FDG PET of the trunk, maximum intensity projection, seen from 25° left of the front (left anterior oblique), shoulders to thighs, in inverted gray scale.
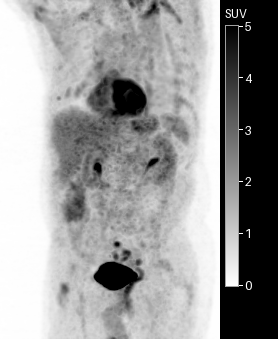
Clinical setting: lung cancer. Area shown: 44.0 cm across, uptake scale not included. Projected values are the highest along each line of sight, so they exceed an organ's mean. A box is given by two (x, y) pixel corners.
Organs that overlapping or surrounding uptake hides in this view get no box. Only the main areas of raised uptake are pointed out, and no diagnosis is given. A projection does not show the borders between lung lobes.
[{"structure": "heart", "location": "(78, 68)-(149, 119)", "uptake": "peak over SUV 5, where the scale ends"}, {"structure": "liver", "location": "(50, 106)-(134, 191)", "uptake": "projected value about SUV 2.8"}, {"structure": "spleen", "location": "(153, 112)-(191, 146)", "uptake": "projected value about SUV 2.2"}, {"structure": "left kidney", "location": "(147, 128)-(179, 189)", "uptake": "peak over SUV 5, where the scale ends"}, {"structure": "right kidney", "location": "(75, 130)-(113, 192)", "uptake": "peak over SUV 5, where the scale ends"}, {"structure": "urinary bladder", "location": "(92, 260)-(139, 291)", "uptake": "peak over SUV 5, where the scale ends"}]
There is a focus of increased uptake in the lower neck or upper chest, left of the midline (peak over SUV 5, where the scale ends), at (143, 0)-(160, 18). There is a focus of increased uptake in the lower neck, left of the midline (peak SUV 4.0 in this picture), at (128, 0)-(135, 8). Focal uptake in the lower neck, left of the midline, at (159, 1)-(165, 6): peak SUV 3.9 in this picture.
Further areas of uptake project over the abdomen or pelvis at (124, 277)-(142, 294) and (113, 241)-(120, 246); brightest of these: peak over SUV 5, where the scale ends.